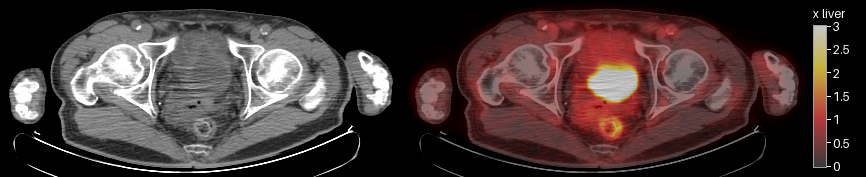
FDG PET/CT, axial view; left: CT; right: fused PET/CT.
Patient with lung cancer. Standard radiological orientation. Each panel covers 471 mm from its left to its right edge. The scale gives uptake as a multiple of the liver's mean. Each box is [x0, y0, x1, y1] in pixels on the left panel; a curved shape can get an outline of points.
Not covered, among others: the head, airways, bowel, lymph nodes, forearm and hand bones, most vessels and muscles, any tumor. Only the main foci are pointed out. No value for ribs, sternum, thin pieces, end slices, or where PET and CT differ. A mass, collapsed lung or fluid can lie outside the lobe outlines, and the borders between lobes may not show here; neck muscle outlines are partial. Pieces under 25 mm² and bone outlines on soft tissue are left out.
The slice passes through the pelvis.
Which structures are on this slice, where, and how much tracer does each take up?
The urinary bladder is at [173, 34, 230, 90], peak over 3 x liver, where the scale ends. Left femoral artery: [260, 24, 270, 34]. The right femoral artery is at [132, 20, 140, 29]. The left femoral vein is at [250, 29, 259, 41]. Right femoral vein: [141, 24, 152, 38]. The left gluteus maximus is at outline 290,110 316,116 290,130 263,138 233,152 216,154 222,142 243,127, mean uptake 0.3 times the liver's. The right gluteus maximus is at [76, 109, 179, 157], mean uptake 0.3 times the liver's. Left iliopsoas [264, 30, 296, 47]: mean uptake 0.4 times the liver's. Right iliopsoas, [103, 25, 138, 41], mean uptake 0.4 times the liver's. Left hip bone around the acetabulum, outline 229,41 262,47 265,51 262,58 251,65 252,78 273,91 286,94 246,118 243,114 249,98 247,76 242,60 230,50, mean uptake 0.4 times the liver's. Right hip bone around the acetabulum, outline 175,37 173,48 155,65 150,84 150,101 154,112 149,114 116,91 137,80 147,67 148,61 138,49 139,44 163,43, mean uptake 0.4 times the liver's. Coccyx or lowest sacrum at [189, 145, 206, 152]. Left femur [257, 49, 302, 94] and [303, 78, 325, 108]: mean uptake 0.1 times the liver's. Right femur, [71, 44, 143, 104], mean uptake 0.2 times the liver's.
On PET there is increased uptake at [182, 66, 231, 101], in or next to the urinary bladder (peak over 3 x liver, where the scale ends).